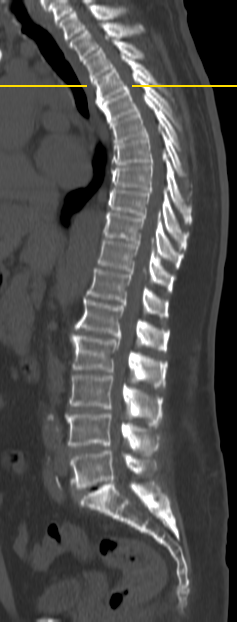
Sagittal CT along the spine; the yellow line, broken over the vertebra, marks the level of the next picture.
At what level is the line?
The slice is at T4.
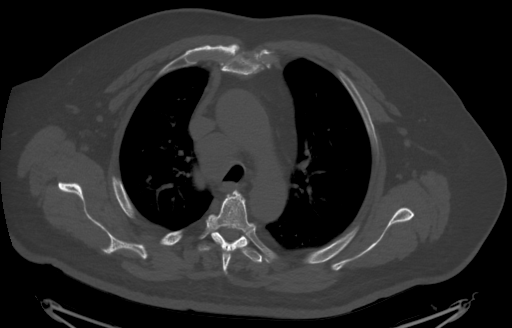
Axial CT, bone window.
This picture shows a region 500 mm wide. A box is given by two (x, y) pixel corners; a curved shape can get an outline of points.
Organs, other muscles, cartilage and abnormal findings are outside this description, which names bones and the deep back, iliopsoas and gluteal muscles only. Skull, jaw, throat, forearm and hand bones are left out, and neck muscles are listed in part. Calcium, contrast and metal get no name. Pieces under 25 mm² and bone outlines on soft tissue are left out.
The T4 vertebra is at (214, 192)-(249, 231) and (222, 250)-(230, 269). Part of T5 at (212, 232)-(247, 250) and (243, 249)-(261, 261) and (199, 245)-(208, 250). Left 3rd rib: outline (340, 73) (350, 81) (366, 108) (377, 140) (377, 157) (362, 116). Left 4th rib at outline (352, 232) (354, 234) (348, 242) (328, 259) (318, 263) (304, 261) (310, 253) (322, 250). The left 5th rib is at (247, 227)-(273, 260). The right 2nd rib is at (156, 52)-(191, 77). Right 3rd rib at (114, 179)-(133, 218). The right 4th rib is at (162, 230)-(182, 244). The right 5th rib is at (204, 217)-(213, 235). The sternum is at (222, 46)-(265, 75). Left scapula at outline (403, 207) (413, 213) (410, 219) (391, 224) (369, 250) (337, 269) (332, 268) (337, 262) (357, 255) (372, 244) (381, 235) (395, 211). Right scapula at outline (60, 182) (77, 183) (82, 189) (88, 214) (117, 239) (143, 245) (146, 255) (143, 257) (126, 248) (105, 252) (103, 248) (110, 242) (108, 235) (87, 216) (77, 195) (59, 188). Left deep back muscles: (231, 254)-(266, 278). The right deep back muscles are at (184, 245)-(219, 271).